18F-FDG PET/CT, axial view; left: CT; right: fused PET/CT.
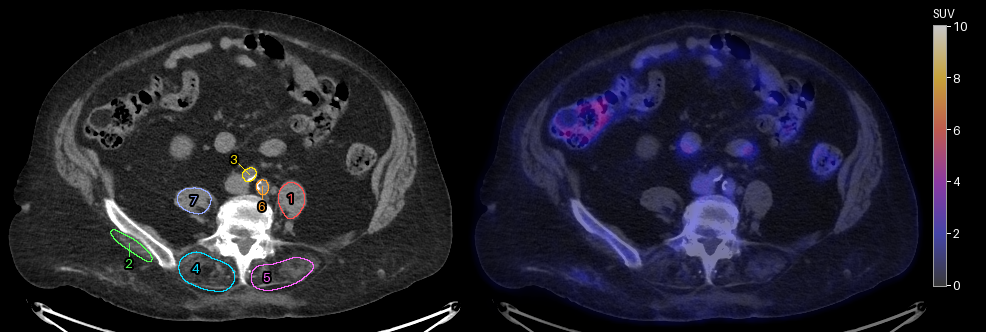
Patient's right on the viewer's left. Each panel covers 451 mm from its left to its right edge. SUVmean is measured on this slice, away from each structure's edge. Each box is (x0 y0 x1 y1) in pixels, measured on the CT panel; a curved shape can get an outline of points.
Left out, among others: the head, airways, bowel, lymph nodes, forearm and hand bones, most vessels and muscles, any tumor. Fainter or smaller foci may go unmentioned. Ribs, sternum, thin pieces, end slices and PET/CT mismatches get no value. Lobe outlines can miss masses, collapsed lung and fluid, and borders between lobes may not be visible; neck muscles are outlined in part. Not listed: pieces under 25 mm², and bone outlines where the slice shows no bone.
Lower abdomen, at the iliac crests.
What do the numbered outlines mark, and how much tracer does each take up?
1: left psoas, SUVmean 0.5
2: right gluteus medius, SUVmean 0.6
3: right common iliac artery
4: right deep back muscles, SUVmean 0.6
5: left deep back muscles, SUVmean 0.6
6: left common iliac artery
7: right psoas, SUVmean 0.5
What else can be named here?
Right kidney: (170 135 193 160)
Right common iliac vein: (225 178 238 192)
Right ilium: outline 107,198 111,198 133,223 170,251 174,266 161,266 140,240 112,221 105,207; SUVmean 1.6
Vertebrae (parts of two levels): (220 195 271 216) and outline 221,215 269,223 265,232 284,243 276,245 272,253 264,257 253,258 244,273 244,283 233,256 223,255 216,246 208,248 199,243 216,232; SUVmean 1.3